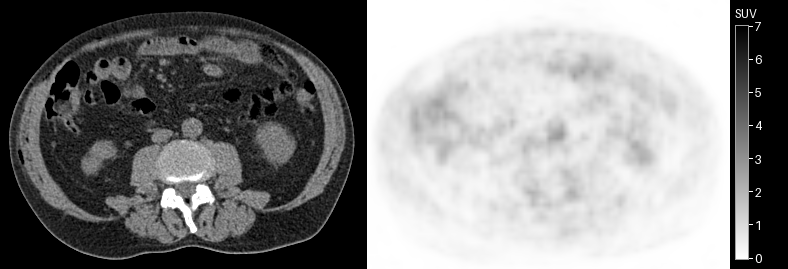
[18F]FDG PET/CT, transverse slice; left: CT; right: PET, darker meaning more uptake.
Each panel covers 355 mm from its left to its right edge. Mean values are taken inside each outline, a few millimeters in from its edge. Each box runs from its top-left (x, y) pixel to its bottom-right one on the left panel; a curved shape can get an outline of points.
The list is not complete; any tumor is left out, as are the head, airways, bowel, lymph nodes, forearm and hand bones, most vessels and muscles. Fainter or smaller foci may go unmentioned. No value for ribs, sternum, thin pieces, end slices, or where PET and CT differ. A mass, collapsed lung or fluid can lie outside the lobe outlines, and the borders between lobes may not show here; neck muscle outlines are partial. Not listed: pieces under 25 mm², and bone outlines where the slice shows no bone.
Abdominal level.
Anatomy and uptake:
Left kidney: (255, 125) to (294, 162)
Right kidney: (81, 140) to (116, 173)
Aorta: (182, 117) to (202, 138); SUVmean 1.9
Inferior vena cava: (152, 129) to (171, 141)
Left deep back muscles: (198, 199) to (251, 239); SUVmean 0.8
Right deep back muscles: (128, 206) to (182, 241); SUVmean 0.6
Left psoas: (211, 143) to (241, 185); SUVmean 0.8
Right psoas: (132, 146) to (156, 191); SUVmean 0.7
Vertebrae (parts of two levels): (166, 172) to (202, 182) and (197, 183) to (214, 202) and (160, 188) to (174, 207) and (192, 191) to (208, 208) and outline (171, 195) (181, 197) (182, 204) (190, 209) (190, 218) (196, 230) (191, 231) (186, 224) (185, 212) (181, 208) (166, 204)